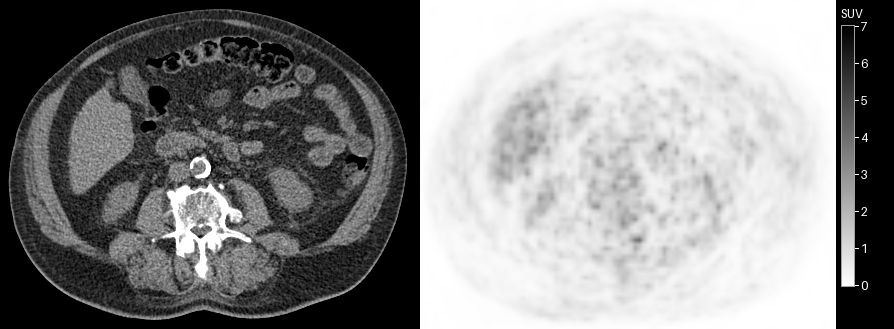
[18F]FDG PET/CT, transverse slice; CT on the left, PET in inverted gray scale on the right.
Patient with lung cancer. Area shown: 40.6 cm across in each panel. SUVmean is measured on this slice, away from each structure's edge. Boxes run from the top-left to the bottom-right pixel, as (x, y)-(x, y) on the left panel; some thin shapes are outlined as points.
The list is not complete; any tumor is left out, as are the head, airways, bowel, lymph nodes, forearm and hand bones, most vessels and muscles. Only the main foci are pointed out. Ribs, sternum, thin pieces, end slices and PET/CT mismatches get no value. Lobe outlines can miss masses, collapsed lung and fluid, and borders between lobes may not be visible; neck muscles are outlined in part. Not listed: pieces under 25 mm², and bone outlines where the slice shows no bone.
The slice passes through the abdomen.
Anatomy and uptake:
Gallbladder: (121, 67)-(146, 101)
Left kidney: (270, 168)-(311, 209); SUVmean 1.6
Right kidney: (104, 182)-(137, 220); SUVmean 1.8
Liver: (69, 82)-(134, 193); SUVmean 1.9
Pancreas: (198, 128)-(214, 138)
Aorta: (190, 158)-(209, 177); SUVmean 1.6
Inferior vena cava: (169, 162)-(189, 181); SUVmean 1.3
Left deep back muscles: (210, 242)-(271, 294); SUVmean 0.9
Right deep back muscles: (130, 247)-(194, 294); SUVmean 0.6
Left psoas: (235, 182)-(268, 232); SUVmean 0.9
Right psoas: (136, 188)-(168, 235); SUVmean 0.8
Vertebrae (parts of two levels): outline (182, 187) (190, 190) (212, 187) (226, 201) (226, 228) (246, 236) (249, 242) (228, 235) (219, 241) (219, 245) (207, 238) (203, 244) (203, 271) (200, 270) (202, 259) (195, 238) (188, 240) (183, 252) (177, 254) (176, 239) (162, 236) (176, 231) (170, 193) (176, 196) and (185, 241)-(192, 252) and (208, 241)-(213, 248); SUVmean 1.5